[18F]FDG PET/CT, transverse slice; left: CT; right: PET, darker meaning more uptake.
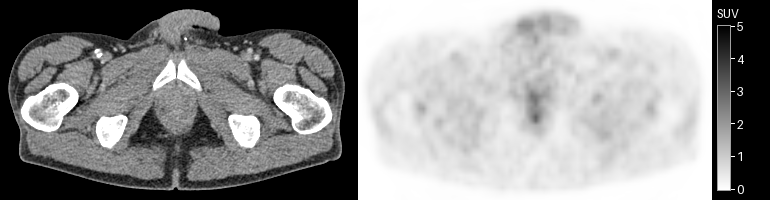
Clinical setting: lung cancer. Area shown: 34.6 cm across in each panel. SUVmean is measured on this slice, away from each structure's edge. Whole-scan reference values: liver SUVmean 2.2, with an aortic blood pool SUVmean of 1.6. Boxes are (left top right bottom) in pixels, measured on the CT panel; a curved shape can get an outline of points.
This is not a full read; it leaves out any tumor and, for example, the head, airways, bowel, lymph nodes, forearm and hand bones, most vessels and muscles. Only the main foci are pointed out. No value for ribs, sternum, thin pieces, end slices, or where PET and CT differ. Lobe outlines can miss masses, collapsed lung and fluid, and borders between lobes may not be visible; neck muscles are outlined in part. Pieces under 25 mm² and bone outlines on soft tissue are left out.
Pelvic level.
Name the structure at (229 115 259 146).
Left ischium, SUVmean 1.2.
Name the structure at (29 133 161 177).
Right gluteus maximus, SUVmean 0.6.
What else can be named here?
Right iliopsoas: (63 61 92 83); SUVmean 0.8
Left pubic body: (177 60 200 91); SUVmean 1.2
Right pubic body: (152 61 174 89)
Left femur: (273 84 331 134); SUVmean 0.6
Left iliopsoas: (262 59 292 81); SUVmean 0.7
Right femur: (21 83 78 131); SUVmean 0.6
Right ischium: (95 115 127 146); SUVmean 1.0
Left gluteus maximus: (191 135 326 178); SUVmean 0.6